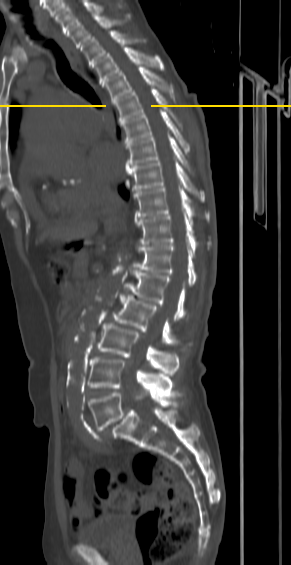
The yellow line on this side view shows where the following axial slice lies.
The line runs through the body of T6.
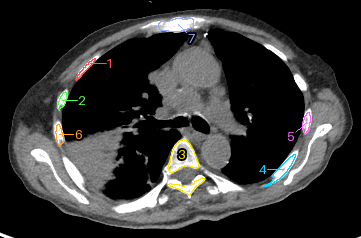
Axial CT, soft-tissue window.
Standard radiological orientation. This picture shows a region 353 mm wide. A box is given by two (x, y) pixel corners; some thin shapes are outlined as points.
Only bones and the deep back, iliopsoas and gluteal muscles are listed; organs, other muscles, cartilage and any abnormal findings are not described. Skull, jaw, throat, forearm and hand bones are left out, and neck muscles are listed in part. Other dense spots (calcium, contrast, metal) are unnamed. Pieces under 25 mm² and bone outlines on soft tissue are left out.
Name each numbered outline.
1: right 3rd rib
2: right 4th rib
3: T6 vertebra
4: left 6th rib
5: left 5th rib
6: right 5th rib
7: sternum
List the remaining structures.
Part of T7: (170, 180)-(179, 183)
Left 3rd rib: (266, 46)-(286, 61)
Left 4th rib: (295, 76)-(305, 91)
Left 7th rib: (210, 175)-(239, 191)
Right 6th rib: (64, 160)-(85, 191)
Right 7th rib: outline (166, 168) (168, 170) (166, 182) (159, 190) (153, 205) (136, 209) (120, 209) (134, 203) (157, 186) (163, 180)
Left scapula: outline (323, 124) (328, 124) (330, 128) (314, 139) (304, 164) (285, 184) (284, 181) (289, 172) (298, 167) (304, 160) (308, 145) (317, 127)
Right scapula: outline (34, 149) (43, 150) (62, 182) (82, 194) (88, 202) (80, 201) (66, 189) (57, 179) (51, 166) (45, 161) (38, 160) (32, 154)
Left deep back muscles: (194, 188)-(221, 205)
Right deep back muscles: (160, 191)-(184, 210)